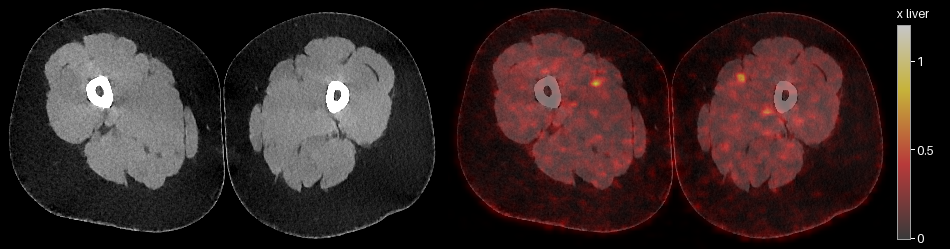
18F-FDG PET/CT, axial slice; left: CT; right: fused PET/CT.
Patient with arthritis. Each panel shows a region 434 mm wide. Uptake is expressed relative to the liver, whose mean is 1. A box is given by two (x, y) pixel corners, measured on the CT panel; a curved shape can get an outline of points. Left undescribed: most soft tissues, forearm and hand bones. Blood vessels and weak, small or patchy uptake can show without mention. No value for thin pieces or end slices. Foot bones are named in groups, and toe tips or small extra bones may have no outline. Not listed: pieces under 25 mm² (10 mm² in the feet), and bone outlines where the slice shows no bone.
Thighs.
Left femur (326, 79)-(349, 112): mean uptake 0.1 times the liver's. Right femur, (86, 75)-(113, 108), mean uptake 0.1 times the liver's.